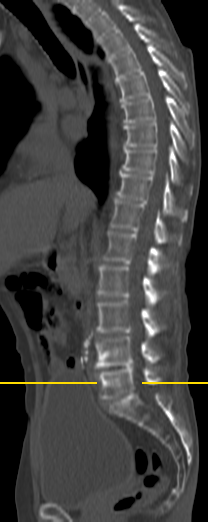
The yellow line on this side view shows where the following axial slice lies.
The slice is at L5.
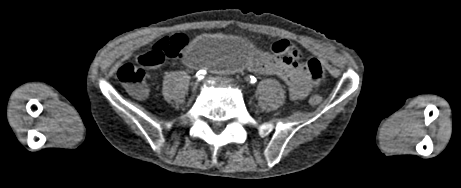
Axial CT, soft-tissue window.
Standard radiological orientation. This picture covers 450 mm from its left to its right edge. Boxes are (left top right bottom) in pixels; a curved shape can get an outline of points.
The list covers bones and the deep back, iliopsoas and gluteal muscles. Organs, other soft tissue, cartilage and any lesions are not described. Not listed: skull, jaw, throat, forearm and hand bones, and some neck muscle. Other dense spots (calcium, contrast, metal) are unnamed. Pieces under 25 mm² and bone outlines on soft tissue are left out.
The L5 vertebra is at (182 87 255 123) and outline 201,123 206,124 216,137 227,126 232,126 243,142 218,145 213,160 215,144 195,136. Left iliac bone: outline 350,67 358,75 357,88 320,117 296,129 284,144 278,162 268,166 264,150 275,134 276,124 306,121 320,112 332,99 342,75. Right iliac bone: outline 99,78 106,80 122,100 160,126 164,140 158,151 150,145 138,124 110,102 99,86. Sacrum at (259 123 274 136). Left paraspinal muscles: (222 146 261 171). Right paraspinal muscles: (165 135 210 166). Left gluteus medius: outline 344,100 347,103 343,111 318,136 292,151 285,149 299,130. The right gluteus medius is at (118 110 140 134). Left psoas muscle: (255 80 283 109). Left iliacus muscle: (281 104 323 122). The right psoas muscle is at (162 72 189 105).